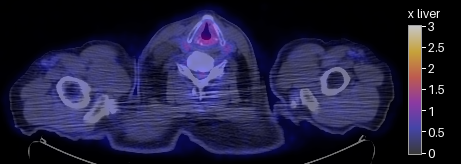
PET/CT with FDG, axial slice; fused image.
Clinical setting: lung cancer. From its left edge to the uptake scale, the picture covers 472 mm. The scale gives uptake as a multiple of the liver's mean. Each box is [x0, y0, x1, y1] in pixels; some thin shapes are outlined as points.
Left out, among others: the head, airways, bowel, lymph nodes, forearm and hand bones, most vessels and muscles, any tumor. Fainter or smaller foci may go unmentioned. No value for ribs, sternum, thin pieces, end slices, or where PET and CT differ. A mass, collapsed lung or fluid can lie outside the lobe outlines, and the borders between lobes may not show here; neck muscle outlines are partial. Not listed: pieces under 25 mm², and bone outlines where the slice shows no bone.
The slice passes through the middle of the neck.
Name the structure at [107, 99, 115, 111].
Right clavicle.
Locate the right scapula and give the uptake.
At [84, 95, 108, 123]; mean uptake 0.2 times the liver's.
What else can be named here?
Left scapula: [301, 90, 317, 110]
Left deep back muscles (part): [209, 88, 221, 102]
Left humerus: [320, 67, 349, 95]; mean uptake 0.2 times the liver's
Right deep back muscles (part): [176, 87, 189, 102]
Cervical vertebrae (parts of two levels): [190, 52, 209, 67] and outline 189,57 198,68 204,67 210,57 213,68 223,61 226,62 220,76 209,79 204,87 196,87 189,77 179,71 177,64 186,67 197,80 205,79 212,69 190,68 187,63 and [199, 91, 203, 96]
Right humerus: [57, 76, 91, 108]; mean uptake 0.4 times the liver's